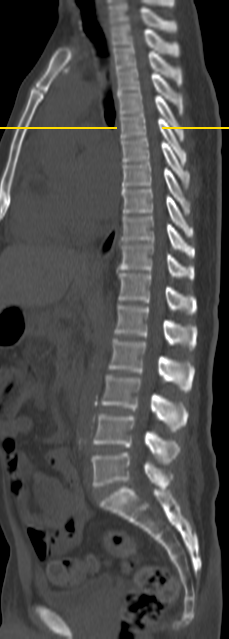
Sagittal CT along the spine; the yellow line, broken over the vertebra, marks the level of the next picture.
Level: T6.
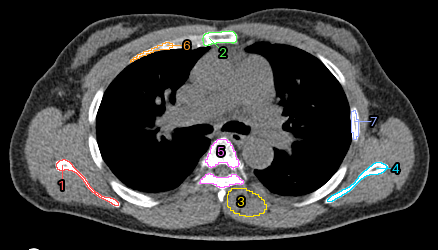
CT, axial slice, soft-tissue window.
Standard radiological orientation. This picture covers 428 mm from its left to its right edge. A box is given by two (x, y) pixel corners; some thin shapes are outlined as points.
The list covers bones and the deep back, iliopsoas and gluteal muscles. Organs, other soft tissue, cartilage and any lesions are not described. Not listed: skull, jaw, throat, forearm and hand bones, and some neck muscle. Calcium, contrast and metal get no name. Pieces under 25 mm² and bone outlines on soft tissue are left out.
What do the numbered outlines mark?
1: right scapula
2: sternum
3: left deep back muscles
4: left scapula
5: T6 vertebra
6: right 3rd rib
7: left 5th rib
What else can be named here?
Part of T5: (219, 190)-(224, 199)
Left 4th rib: (321, 57)-(344, 82)
Left 6th rib: outline (344, 168) (340, 181) (326, 195) (314, 199) (310, 203) (296, 206) (309, 199) (334, 174)
Left 7th rib: (240, 167)-(247, 177)
Right 4th rib: (90, 91)-(101, 121)
Right 5th rib: (90, 137)-(101, 167)
Right 6th rib: outline (113, 182) (158, 203) (152, 206) (133, 203) (117, 193) and (200, 161)-(204, 167)
Right deep back muscles: (179, 185)-(216, 218)